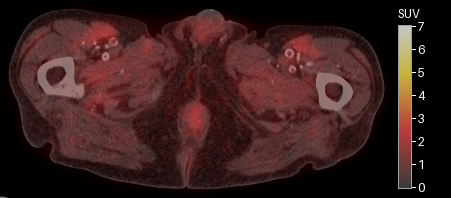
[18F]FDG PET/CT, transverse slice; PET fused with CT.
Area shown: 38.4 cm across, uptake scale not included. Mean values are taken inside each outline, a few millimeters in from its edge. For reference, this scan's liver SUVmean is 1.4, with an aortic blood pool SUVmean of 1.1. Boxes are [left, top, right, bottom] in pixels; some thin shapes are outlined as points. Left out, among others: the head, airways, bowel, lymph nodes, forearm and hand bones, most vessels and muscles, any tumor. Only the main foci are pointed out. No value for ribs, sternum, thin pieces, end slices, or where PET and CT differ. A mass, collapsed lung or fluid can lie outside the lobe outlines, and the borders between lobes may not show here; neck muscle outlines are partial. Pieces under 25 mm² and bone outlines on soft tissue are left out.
Level of the upper thighs, below the pelvic bones.
On this slice:
- Left gluteus maximus: [233, 120, 335, 171]; SUVmean 0.8
- Right gluteus maximus: [50, 104, 151, 166]; SUVmean 0.8
- Left femur: [316, 72, 352, 110]; SUVmean 0.7
- Right femur: [38, 56, 82, 96]; SUVmean 0.7